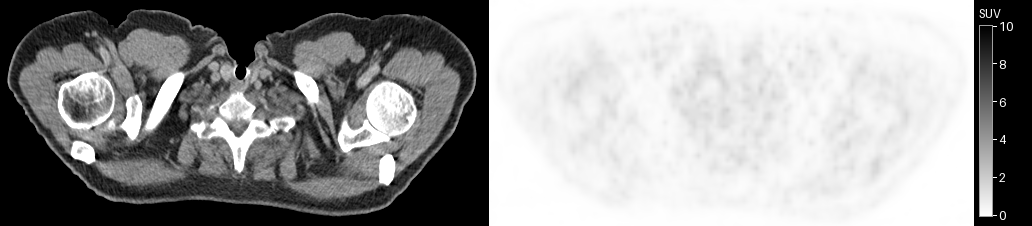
[18F]FDG PET/CT, axial view; left: CT; right: PET, darker meaning more uptake.
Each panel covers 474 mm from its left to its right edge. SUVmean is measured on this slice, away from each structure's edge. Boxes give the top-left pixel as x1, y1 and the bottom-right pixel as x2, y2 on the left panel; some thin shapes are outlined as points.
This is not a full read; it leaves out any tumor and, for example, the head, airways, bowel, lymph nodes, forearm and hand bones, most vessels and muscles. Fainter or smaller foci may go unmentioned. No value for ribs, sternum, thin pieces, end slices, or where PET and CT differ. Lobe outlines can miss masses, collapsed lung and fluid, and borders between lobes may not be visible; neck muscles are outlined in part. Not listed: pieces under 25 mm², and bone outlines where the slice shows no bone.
Level of the thoracic inlet.
| Structure | Location | Uptake |
|---|---|---|
| left thyroid lobe | x1=250 y1=67 x2=258 y2=82 | - |
| right thyroid lobe | x1=220 y1=62 x2=233 y2=80 | - |
| left deep back muscles | x1=247 y1=139 x2=273 y2=175 | SUVmean 0.8 |
| right deep back muscles | x1=200 y1=139 x2=230 y2=170 | SUVmean 0.7 |
| left clavicle | x1=294 y1=71 x2=318 y2=104 | SUVmean 0.5 |
| right clavicle | outline 179,72 184,77 167,109 153,128 146,129 162,86 170,76 | SUVmean 0.3 |
| left humerus | x1=366 y1=82 x2=416 y2=136 | SUVmean 0.6 |
| right humerus | x1=58 y1=72 x2=114 y2=129 | SUVmean 0.7 |
| left scapula | x1=339 y1=119 x2=390 y2=151 and x1=379 y1=154 x2=395 y2=184 | SUVmean 0.9 |
| right scapula | x1=99 y1=96 x2=141 y2=140 and x1=71 y1=141 x2=94 y2=163 | SUVmean 0.6 |
| vertebrae (parts of two levels) | x1=218 y1=96 x2=254 y2=118 and outline 215,119 222,121 237,139 252,121 262,121 276,132 251,139 243,152 242,169 238,172 234,168 234,153 225,137 200,138 197,135 201,123 211,124 | SUVmean 0.9 |
| right rib | x1=191 y1=124 x2=198 y2=131 | - |
| left rib | x1=270 y1=117 x2=293 y2=130 | - |